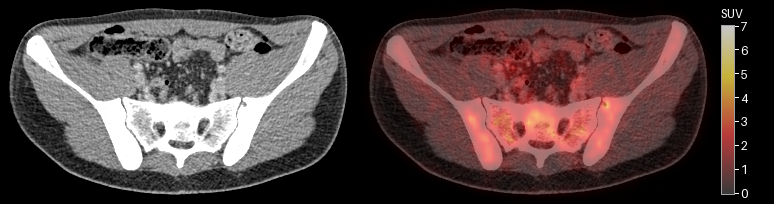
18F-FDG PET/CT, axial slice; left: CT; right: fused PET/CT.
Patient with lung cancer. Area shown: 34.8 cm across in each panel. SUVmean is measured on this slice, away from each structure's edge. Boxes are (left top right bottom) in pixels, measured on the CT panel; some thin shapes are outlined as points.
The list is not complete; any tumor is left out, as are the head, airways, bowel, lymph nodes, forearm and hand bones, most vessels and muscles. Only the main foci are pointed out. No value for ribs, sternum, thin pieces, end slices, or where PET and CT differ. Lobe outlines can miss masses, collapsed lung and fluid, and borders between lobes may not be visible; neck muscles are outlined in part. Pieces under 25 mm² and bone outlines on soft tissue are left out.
The slice passes through the pelvis.
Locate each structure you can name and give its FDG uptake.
Anatomy and uptake:
- Left iliac artery: (217 64 224 72)
- Right iliac artery: (134 63 141 69)
- Left iliac vein: (214 77 225 92)
- Right iliac vein: (136 72 145 86)
- Left deep back muscles: (186 154 216 173); SUVmean 0.7
- Right deep back muscles: (145 150 175 173); SUVmean 0.8
- Left gluteus maximus: outline 306,118 312,120 312,129 298,145 261,162 246,162 254,147 284,134; SUVmean 0.6
- Right gluteus maximus: outline 65,127 75,130 89,143 108,150 115,160 113,165 92,159 72,146 63,134; SUVmean 0.6
- Left gluteus medius: outline 325,53 332,53 335,69 312,108 260,137 257,132 271,106 307,75; SUVmean 0.8
- Right gluteus medius: outline 28,66 47,72 95,113 107,132 108,142 105,145 91,143 75,126 54,116 37,96 28,76; SUVmean 0.8
- Left iliopsoas: (223 37 307 94); SUVmean 1.0
- Right iliopsoas: (59 53 135 97); SUVmean 0.9
- Left ilium: outline 313,21 325,27 324,39 315,59 309,68 276,93 262,112 245,153 232,165 226,165 223,155 239,125 237,113 243,98 262,97 290,74 302,59; SUVmean 2.1
- Right ilium: outline 36,35 44,40 71,80 99,100 119,98 124,109 124,126 135,138 141,152 141,162 136,168 125,168 120,162 96,106 28,54 28,41; SUVmean 2.1
- Sacrum: (125 98 238 166); SUVmean 2.7